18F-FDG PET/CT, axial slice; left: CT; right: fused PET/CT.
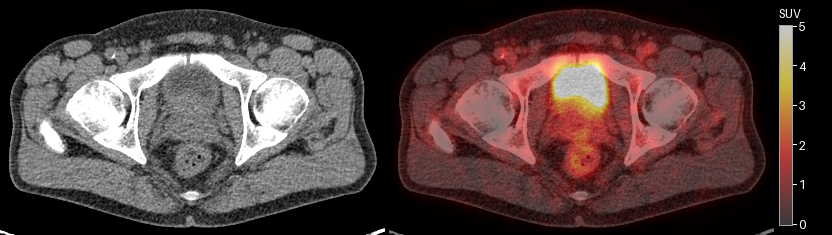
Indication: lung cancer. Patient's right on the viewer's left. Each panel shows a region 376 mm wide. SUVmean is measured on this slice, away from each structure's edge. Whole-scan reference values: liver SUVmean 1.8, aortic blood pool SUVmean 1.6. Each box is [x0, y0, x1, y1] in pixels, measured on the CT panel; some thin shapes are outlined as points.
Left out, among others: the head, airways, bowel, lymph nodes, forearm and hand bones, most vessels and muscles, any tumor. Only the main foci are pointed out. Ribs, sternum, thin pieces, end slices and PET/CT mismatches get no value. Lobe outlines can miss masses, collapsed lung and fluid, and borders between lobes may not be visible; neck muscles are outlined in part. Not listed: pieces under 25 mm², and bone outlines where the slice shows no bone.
Pelvic level.
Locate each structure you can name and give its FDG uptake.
Urinary bladder, [163, 68, 217, 102], peak above SUV 5, the top of the scale. Left femoral artery: [257, 41, 267, 53]. The right femoral artery is at [105, 48, 115, 59]. The left femoral vein is at [247, 46, 258, 60]. Right femoral vein at [116, 51, 127, 63]. Left gluteus maximus [213, 141, 360, 210]: SUVmean 0.5. Right gluteus maximus, [23, 149, 169, 211], SUVmean 0.5. The left gluteus medius is at [319, 131, 338, 147]. Right gluteus medius [23, 103, 46, 142]: SUVmean 0.7. Left gluteus minimus: [311, 94, 324, 123]. The left iliopsoas is at [267, 48, 301, 71], SUVmean 0.6. Right iliopsoas, [76, 55, 104, 73], SUVmean 0.6. The left hip bone is at outline 199,52 219,55 234,66 266,75 263,85 250,92 247,110 254,123 261,121 286,134 283,139 260,148 244,162 236,164 244,134 240,95 229,83 201,65 190,62 191,54, SUVmean 1.3. Right hip bone, outline 168,54 181,54 186,59 139,97 136,134 139,148 146,158 144,164 140,164 127,154 102,145 94,137 103,129 126,123 130,116 130,97 126,91 117,90 110,78 143,68, SUVmean 1.3. The coccyx or lowest sacrum is at [184, 191, 198, 199]. Left femur, [254, 77, 309, 131], SUVmean 0.6. Right femur [64, 80, 124, 134] and [39, 117, 63, 152]: SUVmean 0.6.